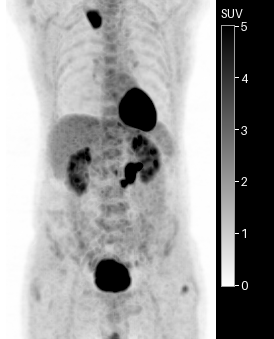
MIP of an FDG PET scan, seen from the front, from the shoulders to the upper thighs; darker means more uptake.
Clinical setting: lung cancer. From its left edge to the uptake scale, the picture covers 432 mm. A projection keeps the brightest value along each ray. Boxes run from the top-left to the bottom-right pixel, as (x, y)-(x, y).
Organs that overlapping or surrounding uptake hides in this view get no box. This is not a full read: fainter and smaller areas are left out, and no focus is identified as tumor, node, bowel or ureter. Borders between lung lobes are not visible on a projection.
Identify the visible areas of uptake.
| Structure | Location | Uptake |
|---|---|---|
| heart | (98, 73)-(157, 134) | peak above the display maximum of SUV 5 |
| liver | (48, 114)-(134, 180) | around SUV 2.4 as projected |
| left kidney | (128, 128)-(164, 185) | peak above the display maximum of SUV 5 |
| right kidney | (62, 145)-(95, 201) | peak above the display maximum of SUV 5 |
| bladder | (93, 257)-(131, 297) | peak above the display maximum of SUV 5 |
Focal uptake in the right lung field, at (85, 8)-(103, 29): peak above the display maximum of SUV 5.
Further areas of uptake project over the abdomen or pelvis at (119, 161)-(143, 188); peak above the display maximum of SUV 5.